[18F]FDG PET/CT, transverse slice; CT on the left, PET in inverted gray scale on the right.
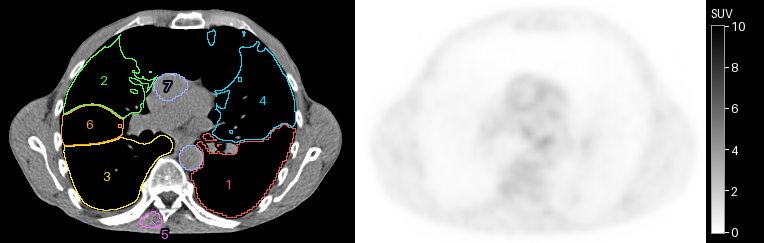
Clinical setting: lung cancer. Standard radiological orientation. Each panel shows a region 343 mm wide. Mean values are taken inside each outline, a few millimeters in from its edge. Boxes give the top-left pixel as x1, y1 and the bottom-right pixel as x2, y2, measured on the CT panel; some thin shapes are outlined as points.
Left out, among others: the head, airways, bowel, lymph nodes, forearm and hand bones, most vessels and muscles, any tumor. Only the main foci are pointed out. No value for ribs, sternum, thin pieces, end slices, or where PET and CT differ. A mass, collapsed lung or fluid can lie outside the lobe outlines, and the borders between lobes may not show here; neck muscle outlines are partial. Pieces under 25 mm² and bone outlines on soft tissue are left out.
Thoracic level.
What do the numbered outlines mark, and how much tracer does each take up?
1: lower lobe of the left lung, mean SUV 0.4
2: upper lobe of the right lung, mean SUV 0.3
3: lower lobe of the right lung, mean SUV 0.4
4: upper lobe of the left lung, mean SUV 0.3
5: right paraspinal muscles
6: middle lobe of the right lung, mean SUV 0.3
7: aorta, mean SUV 1.4
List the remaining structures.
Pulmonary artery: x1=131 y1=87 x2=210 y2=132 and x1=230 y1=145 x2=235 y2=152; mean SUV 1.4
Left paraspinal muscles: x1=170 y1=213 x2=199 y2=230; mean SUV 0.9
Left scapula: outline 312,147 319,149 317,157 303,166 296,181 279,200 274,201 274,198 279,196 293,180 307,151
Right scapula: outline 32,136 38,138 43,144 48,166 62,189 57,187 47,168 44,156 30,146 29,138
Sternum: x1=170 y1=13 x2=204 y2=28
Vertebrae (parts of two levels): x1=148 y1=157 x2=187 y2=195 and x1=154 y1=198 x2=164 y2=206 and x1=173 y1=198 x2=181 y2=206 and x1=160 y1=208 x2=176 y2=220; mean SUV 1.8
Right ribs: x1=116 y1=17 x2=139 y2=33 and x1=69 y1=62 x2=82 y2=78 and x1=56 y1=101 x2=62 y2=115 and x1=54 y1=133 x2=61 y2=150 and x1=59 y1=161 x2=67 y2=175 and x1=69 y1=190 x2=81 y2=209 and outline 143,194 151,201 137,217 112,224 102,220 133,210
Left ribs: x1=239 y1=22 x2=252 y2=32 and x1=288 y1=74 x2=296 y2=90 and x1=296 y1=111 x2=301 y2=126 and x1=291 y1=142 x2=298 y2=158 and x1=279 y1=168 x2=287 y2=184 and outline 189,190 194,202 206,212 236,224 220,226 197,218 183,201 and x1=259 y1=196 x2=270 y2=212